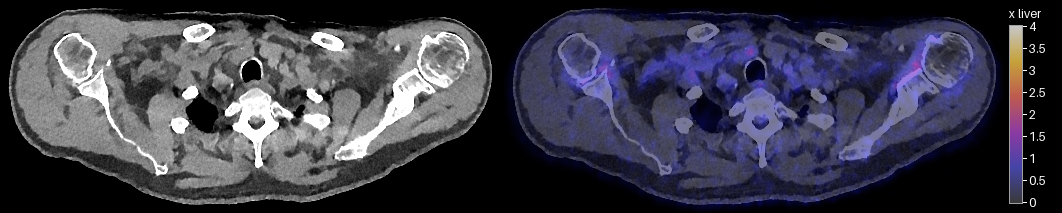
18F-FDG PET/CT, axial slice; left: CT; right: fused PET/CT.
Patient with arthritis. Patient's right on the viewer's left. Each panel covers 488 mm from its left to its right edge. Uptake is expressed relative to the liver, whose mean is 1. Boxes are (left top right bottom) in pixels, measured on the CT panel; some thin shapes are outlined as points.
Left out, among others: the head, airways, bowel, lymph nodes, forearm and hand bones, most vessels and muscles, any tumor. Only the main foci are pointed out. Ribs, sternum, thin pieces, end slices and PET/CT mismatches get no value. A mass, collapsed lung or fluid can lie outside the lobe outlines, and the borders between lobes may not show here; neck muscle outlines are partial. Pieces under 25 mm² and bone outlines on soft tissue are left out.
Lower neck and top of the chest.
Structures:
Left upper lobe: (291 100 312 118)
Right upper lobe: (184 85 221 133)
Left thyroid lobe: (262 45 279 66)
Left deep back muscles: (264 131 292 164); mean uptake 0.4 times the liver's
Right deep back muscles: (221 132 252 167); mean uptake 0.4 times the liver's
Left clavicle: (305 30 341 49); mean uptake 0.1 times the liver's
Right clavicle: (185 22 223 41); mean uptake 0.3 times the liver's
Left humerus: (419 31 468 86); mean uptake 0.2 times the liver's
Right humerus: (55 33 93 81); mean uptake 0.4 times the liver's
Left scapula: outline 414,68 418,68 422,76 434,85 434,92 417,95 410,112 386,126 359,158 337,158 340,150 350,147 380,126 396,103 397,82; mean uptake 0.5 times the liver's
Right scapula: outline 96,70 101,70 110,119 118,132 136,145 142,154 164,166 166,172 157,175 153,163 139,155 116,133 102,105 81,95 79,82; mean uptake 0.5 times the liver's
Vertebrae (parts of two levels): (240 90 270 103) and outline 267,104 275,130 261,142 261,167 257,169 253,142 234,127 239,123 259,133 267,126 267,120 254,115 242,122 240,113 243,105 259,107
Right ribs: (182 86 197 99) and (223 102 239 116) and (172 118 188 133)
Left ribs: (305 89 321 102) and outline 273,103 296,115 325,115 328,117 328,124 315,127 298,118 290,119 275,113
A focus of increased uptake lies at the level of the lower neck or upper chest, 15 cm left of the midline, next to the left scapula and the left humerus, at (409 62 415 70); peak uptake 1.6 times the liver's mean.